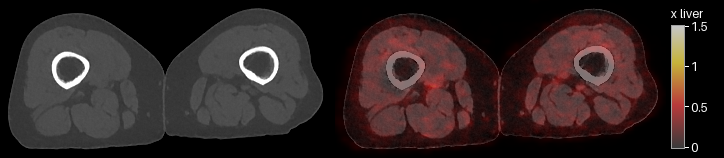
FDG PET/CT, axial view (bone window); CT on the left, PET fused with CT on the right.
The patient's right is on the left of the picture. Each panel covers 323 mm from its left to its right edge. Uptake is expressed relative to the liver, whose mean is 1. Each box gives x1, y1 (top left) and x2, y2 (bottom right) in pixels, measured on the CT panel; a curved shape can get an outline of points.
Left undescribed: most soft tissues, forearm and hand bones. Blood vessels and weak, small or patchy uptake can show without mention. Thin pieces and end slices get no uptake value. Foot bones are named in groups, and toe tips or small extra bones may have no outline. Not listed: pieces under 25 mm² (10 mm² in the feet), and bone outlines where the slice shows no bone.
Thigh level.
Left femur x1=238 y1=44 x2=278 y2=85: mean uptake 0.1 times the liver's. Right femur, x1=51 y1=50 x2=89 y2=89, mean uptake 0.1 times the liver's.